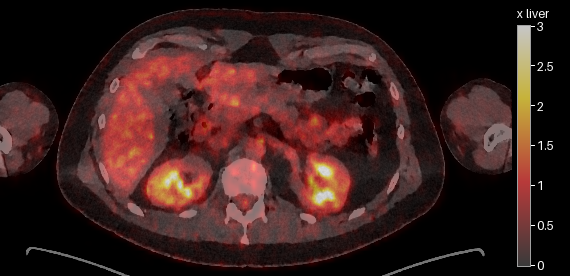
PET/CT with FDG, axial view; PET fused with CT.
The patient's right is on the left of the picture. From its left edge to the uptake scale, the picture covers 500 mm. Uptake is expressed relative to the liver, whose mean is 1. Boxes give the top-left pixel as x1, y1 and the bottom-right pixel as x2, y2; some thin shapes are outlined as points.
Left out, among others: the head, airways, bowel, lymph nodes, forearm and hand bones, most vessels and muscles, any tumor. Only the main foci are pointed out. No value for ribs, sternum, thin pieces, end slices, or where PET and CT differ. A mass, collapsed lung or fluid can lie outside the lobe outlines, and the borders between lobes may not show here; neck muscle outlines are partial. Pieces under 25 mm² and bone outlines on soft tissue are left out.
Abdominal level.
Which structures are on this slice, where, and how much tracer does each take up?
Gallbladder x1=152 y1=77 x2=177 y2=99: mean uptake 0.4 times the liver's. Left kidney, x1=295 y1=154 x2=350 y2=210, mean uptake 1.7 times the liver's. The right kidney is at x1=146 y1=156 x2=211 y2=207, mean uptake 1.5 times the liver's. The liver is at x1=100 y1=48 x2=205 y2=193 and x1=202 y1=60 x2=278 y2=101, mean uptake on this slice 1.0 times the whole liver's mean. Pancreas, x1=216 y1=94 x2=294 y2=128, mean uptake 0.7 times the liver's. The stomach is at x1=236 y1=65 x2=332 y2=102, mean uptake 0.2 times the liver's. Aorta, x1=245 y1=140 x2=266 y2=159, mean uptake 0.9 times the liver's. Inferior vena cava, x1=209 y1=131 x2=232 y2=148, mean uptake 0.8 times the liver's. Left deep back muscles x1=252 y1=211 x2=327 y2=242: mean uptake 0.3 times the liver's. Right deep back muscles x1=161 y1=212 x2=239 y2=240: mean uptake 0.2 times the liver's. Left humerus x1=484 y1=123 x2=511 y2=151: mean uptake 0.1 times the liver's. The right humerus is at x1=0 y1=126 x2=11 y2=153. Vertebrae (parts of two levels), x1=221 y1=159 x2=268 y2=224 and x1=247 y1=209 x2=260 y2=219 and x1=230 y1=211 x2=248 y2=244, mean uptake 0.8 times the liver's. The right ribs are at x1=132 y1=49 x2=144 y2=57 and x1=111 y1=78 x2=119 y2=91 and x1=98 y1=115 x2=105 y2=128 and x1=100 y1=163 x2=108 y2=182 and x1=127 y1=203 x2=143 y2=216 and x1=180 y1=210 x2=196 y2=216. Left ribs: x1=369 y1=54 x2=374 y2=60 and x1=391 y1=83 x2=397 y2=99 and x1=398 y1=124 x2=404 y2=137 and x1=388 y1=174 x2=397 y2=193 and x1=349 y1=207 x2=364 y2=219 and x1=300 y1=214 x2=315 y2=222.
On PET there is increased uptake at x1=313 y1=187 x2=334 y2=204 and x1=316 y1=164 x2=332 y2=177, in or next to the left kidney (brightest of these: peak over 3 x liver, where the scale ends). On PET there is increased uptake at x1=160 y1=171 x2=191 y2=197, in or next to the right kidney (peak over 3 x liver, where the scale ends).